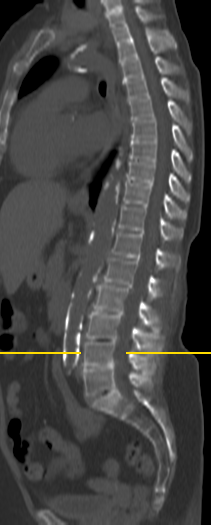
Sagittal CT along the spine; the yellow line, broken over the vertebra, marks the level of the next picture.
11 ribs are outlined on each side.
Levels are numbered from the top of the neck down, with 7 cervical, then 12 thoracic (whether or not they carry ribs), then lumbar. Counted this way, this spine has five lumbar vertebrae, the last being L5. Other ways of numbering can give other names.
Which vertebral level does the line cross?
The slice is at L4.
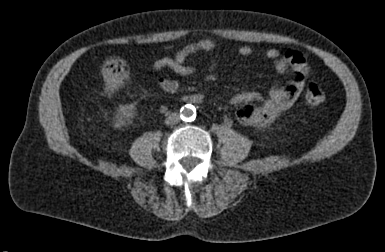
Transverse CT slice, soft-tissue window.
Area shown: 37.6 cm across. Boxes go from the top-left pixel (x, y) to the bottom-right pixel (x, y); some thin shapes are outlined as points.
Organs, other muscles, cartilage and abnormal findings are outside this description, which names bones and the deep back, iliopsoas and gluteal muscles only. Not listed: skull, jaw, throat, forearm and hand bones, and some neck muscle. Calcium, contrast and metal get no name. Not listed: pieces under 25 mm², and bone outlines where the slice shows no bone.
| Structure | Location |
|---|---|
| part of L3 | (171, 174) to (181, 185) and (185, 186) to (190, 204) and (194, 174) to (201, 179) |
| L4 | (165, 126) to (211, 180) |
| left paraspinal muscles | (196, 172) to (247, 214) |
| right paraspinal muscles | (129, 180) to (182, 217) |
| left psoas muscle | (216, 124) to (248, 162) |
| right psoas muscle | (131, 132) to (159, 165) |